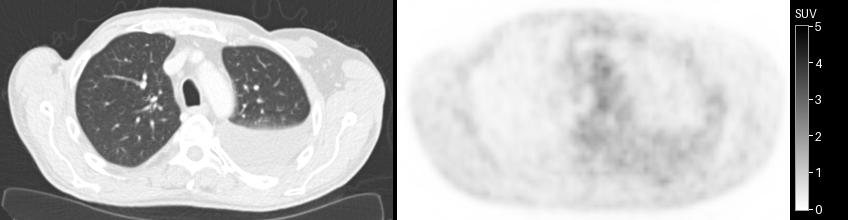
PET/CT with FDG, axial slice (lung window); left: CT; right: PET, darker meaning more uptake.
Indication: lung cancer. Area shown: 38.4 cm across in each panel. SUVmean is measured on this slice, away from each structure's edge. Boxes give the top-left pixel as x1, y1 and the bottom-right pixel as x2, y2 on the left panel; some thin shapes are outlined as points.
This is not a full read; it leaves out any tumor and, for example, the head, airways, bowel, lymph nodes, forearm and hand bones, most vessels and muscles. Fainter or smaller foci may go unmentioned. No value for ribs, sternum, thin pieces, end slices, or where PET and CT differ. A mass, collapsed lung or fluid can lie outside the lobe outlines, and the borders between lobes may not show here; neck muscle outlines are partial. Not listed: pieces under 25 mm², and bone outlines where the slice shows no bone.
The slice passes through the chest.
Anatomy and uptake:
- Upper lobe of the left lung: x1=222 y1=45 x2=309 y2=129; mean SUV 0.5
- Upper lobe of the right lung: x1=76 y1=31 x2=180 y2=167; mean SUV 0.3
- Aorta: x1=201 y1=71 x2=230 y2=115; mean SUV 1.3
- Left paraspinal muscles: x1=196 y1=168 x2=229 y2=192; mean SUV 0.7
- Right paraspinal muscles: x1=151 y1=167 x2=186 y2=189; mean SUV 0.5
- Left scapula: outline 349,112 353,113 356,119 353,124 341,131 338,137 338,150 332,161 311,176 302,193 285,193 289,189 300,187 312,172 332,158 342,121
- Right scapula: outline 44,101 47,101 53,108 51,135 58,152 67,160 74,172 82,180 98,185 98,189 88,185 75,185 73,183 73,175 68,164 54,150 50,142 49,130 51,121 49,116 40,109 40,105
- Sternum: x1=181 y1=19 x2=224 y2=40
- Vertebrae (parts of two levels): x1=188 y1=116 x2=210 y2=129 and outline 187,122 198,133 210,133 209,150 226,172 219,173 209,164 191,172 183,164 168,163 181,150 181,131 and x1=187 y1=181 x2=192 y2=187; mean SUV 1.3
- Right ribs: x1=127 y1=21 x2=147 y2=32 and x1=70 y1=53 x2=89 y2=86 and x1=67 y1=117 x2=78 y2=141 and x1=173 y1=134 x2=177 y2=143 and x1=85 y1=154 x2=110 y2=175
- Left ribs: x1=268 y1=42 x2=298 y2=72 and x1=313 y1=104 x2=320 y2=133 and outline 215,138 241,170 258,177 274,178 275,183 256,187 229,171 213,150 and x1=298 y1=147 x2=312 y2=169